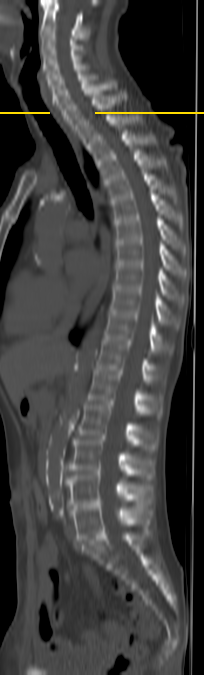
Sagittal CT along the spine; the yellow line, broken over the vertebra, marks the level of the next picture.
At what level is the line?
The line crosses the T1 vertebral body.
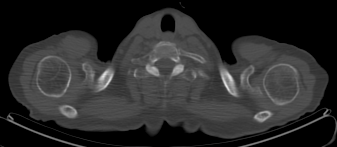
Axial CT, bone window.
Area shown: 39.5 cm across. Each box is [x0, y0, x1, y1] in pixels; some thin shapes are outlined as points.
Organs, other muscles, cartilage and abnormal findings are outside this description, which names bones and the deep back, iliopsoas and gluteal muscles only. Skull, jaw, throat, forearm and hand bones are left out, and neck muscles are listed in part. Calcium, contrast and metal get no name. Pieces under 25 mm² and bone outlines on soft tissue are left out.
Part of C7: [154, 41, 174, 48]. The T1 vertebra is at outline 153,50 175,50 179,61 161,57 151,63 147,68 157,71 158,76 148,74 145,62 137,64 131,61 142,57 147,60 and [171, 71, 178, 76]. Part of T2 at [173, 65, 195, 80] and [134, 69, 147, 77] and [148, 66, 157, 70]. Left rib 1: [184, 52, 204, 62]. Left rib 2 at [199, 72, 204, 76]. Left clavicle: [221, 69, 242, 96]. Right clavicle at [89, 69, 112, 92]. Left humerus at [262, 63, 298, 104]. Right humerus at [36, 56, 71, 97]. Left scapula at outline 250,67 252,68 252,72 248,76 247,82 251,88 259,87 263,92 262,97 252,93 248,88 243,90 240,88 242,84 241,76 and [255, 110, 272, 121]. Right scapula at [58, 104, 76, 117] and [83, 64, 94, 87]. Left paraspinal muscles: [170, 79, 188, 101]. Right paraspinal muscles at [139, 78, 159, 100].